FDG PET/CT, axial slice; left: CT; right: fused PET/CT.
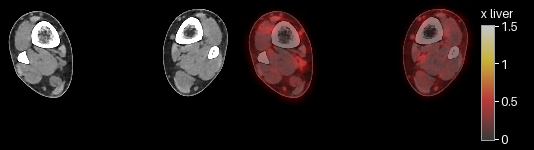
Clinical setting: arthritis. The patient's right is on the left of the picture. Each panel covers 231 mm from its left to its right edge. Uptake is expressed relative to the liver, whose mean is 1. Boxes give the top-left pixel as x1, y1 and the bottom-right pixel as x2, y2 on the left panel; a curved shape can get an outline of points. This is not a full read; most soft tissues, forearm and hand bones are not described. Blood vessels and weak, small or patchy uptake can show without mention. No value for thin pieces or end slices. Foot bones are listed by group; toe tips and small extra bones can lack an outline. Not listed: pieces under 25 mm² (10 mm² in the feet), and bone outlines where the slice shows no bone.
The slice passes through the lower legs.
The left fibula is at x1=208 y1=45 x2=218 y2=58. The right fibula is at x1=18 y1=51 x2=28 y2=64. Left tibia x1=176 y1=16 x2=203 y2=44: mean uptake 0.1 times the liver's. Right tibia, x1=32 y1=21 x2=58 y2=47, mean uptake 0.1 times the liver's.